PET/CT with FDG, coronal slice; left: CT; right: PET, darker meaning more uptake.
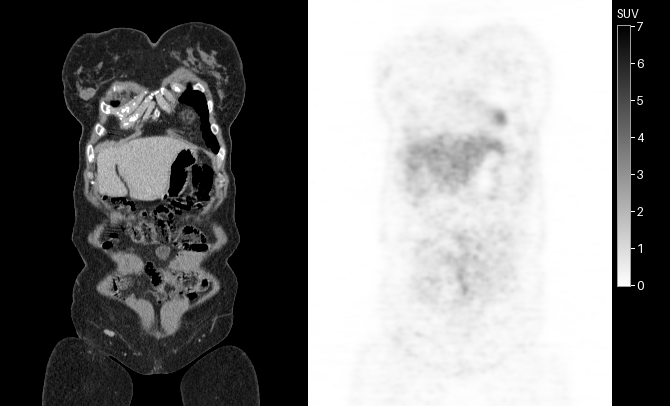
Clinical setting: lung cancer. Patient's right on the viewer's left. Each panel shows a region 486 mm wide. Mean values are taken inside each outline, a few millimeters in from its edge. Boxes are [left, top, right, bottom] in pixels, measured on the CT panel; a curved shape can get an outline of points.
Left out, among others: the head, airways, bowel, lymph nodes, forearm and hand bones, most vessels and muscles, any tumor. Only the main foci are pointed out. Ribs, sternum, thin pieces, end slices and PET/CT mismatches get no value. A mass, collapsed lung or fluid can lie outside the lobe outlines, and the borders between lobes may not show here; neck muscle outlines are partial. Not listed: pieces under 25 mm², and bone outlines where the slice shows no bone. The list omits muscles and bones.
The plane lies in the front part of the trunk.
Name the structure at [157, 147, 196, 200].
Stomach, SUVmean about 0.6.
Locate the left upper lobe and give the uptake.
Outline 189,83 192,90 200,91 203,94 207,103 207,121 210,124 210,131 218,143 216,152 204,140 201,115 193,105 178,99; SUVmean about 0.2.
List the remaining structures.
Right middle lobe: [110, 100, 119, 106]
Liver: [96, 135, 191, 200]; SUVmean about 1.9